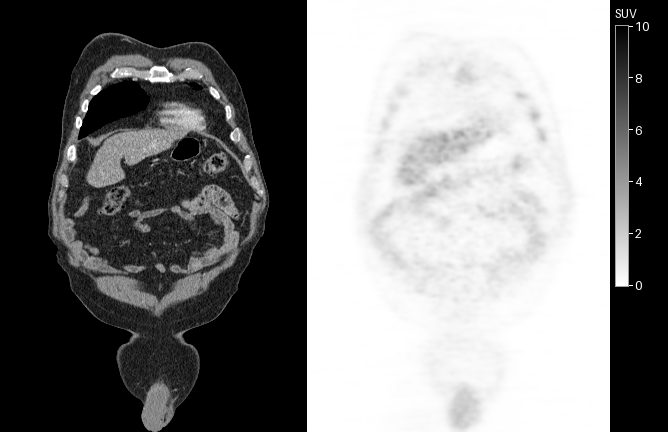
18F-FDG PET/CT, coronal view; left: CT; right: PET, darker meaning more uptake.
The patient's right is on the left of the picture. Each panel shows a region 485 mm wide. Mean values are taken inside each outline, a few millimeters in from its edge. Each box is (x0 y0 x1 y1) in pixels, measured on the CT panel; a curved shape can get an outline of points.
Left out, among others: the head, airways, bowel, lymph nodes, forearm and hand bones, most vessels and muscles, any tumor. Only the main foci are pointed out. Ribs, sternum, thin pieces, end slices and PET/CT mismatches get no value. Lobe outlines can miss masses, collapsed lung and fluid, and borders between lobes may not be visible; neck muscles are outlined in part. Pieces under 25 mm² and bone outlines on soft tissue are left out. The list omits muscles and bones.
The plane lies in the front part of the trunk.
[{"structure": "liver", "location": "(87 129 185 187)", "uptake": "SUVmean 2.3"}, {"structure": "right middle lobe", "location": "(79 88 147 136)", "uptake": "SUVmean 0.3, well below the liver"}, {"structure": "left upper lobe", "location": "(191 84 199 87)"}, {"structure": "right upper lobe", "location": "(109 82 139 88)"}, {"structure": "stomach", "location": "(170 137 200 162)", "uptake": "SUVmean 0.2, well below the liver"}, {"structure": "right ventricle", "location": "(162 101 204 128)", "uptake": "SUVmean 1.0, below the liver"}]